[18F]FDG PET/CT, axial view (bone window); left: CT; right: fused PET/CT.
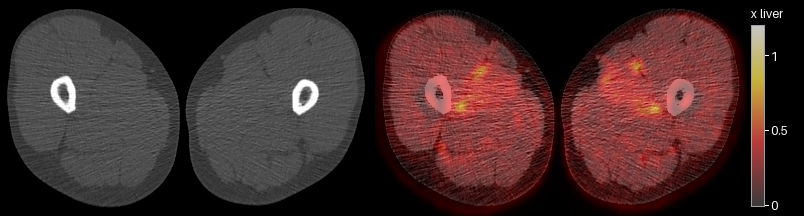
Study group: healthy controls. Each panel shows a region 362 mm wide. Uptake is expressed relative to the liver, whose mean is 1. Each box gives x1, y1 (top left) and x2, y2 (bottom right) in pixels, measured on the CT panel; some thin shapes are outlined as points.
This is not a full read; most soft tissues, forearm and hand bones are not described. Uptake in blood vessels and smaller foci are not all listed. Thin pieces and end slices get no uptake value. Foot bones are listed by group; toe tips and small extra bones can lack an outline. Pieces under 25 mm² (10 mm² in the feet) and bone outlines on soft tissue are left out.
Thigh level.
Structures:
Left femur: x1=291 y1=78 x2=319 y2=115; mean uptake 0.2 times the liver's
Right femur: x1=49 y1=74 x2=76 y2=113; mean uptake 0.3 times the liver's